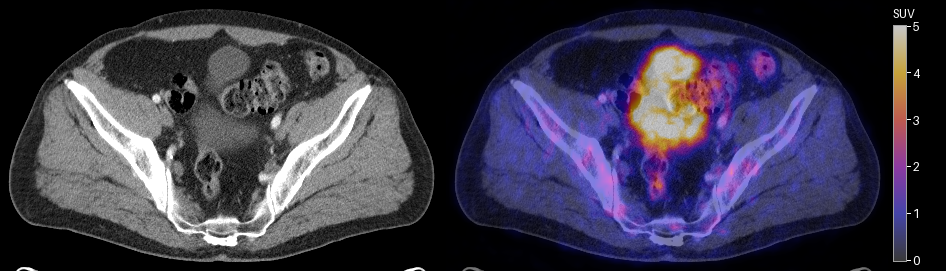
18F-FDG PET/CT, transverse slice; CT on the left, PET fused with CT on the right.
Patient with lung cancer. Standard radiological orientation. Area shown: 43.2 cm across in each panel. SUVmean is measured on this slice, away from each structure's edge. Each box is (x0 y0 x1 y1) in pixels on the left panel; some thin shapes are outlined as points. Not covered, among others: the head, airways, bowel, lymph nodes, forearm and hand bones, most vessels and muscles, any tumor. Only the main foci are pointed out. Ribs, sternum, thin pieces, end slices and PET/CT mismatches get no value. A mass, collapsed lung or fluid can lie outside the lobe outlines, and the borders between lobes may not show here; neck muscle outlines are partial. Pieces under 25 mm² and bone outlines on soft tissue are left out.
The slice passes through the pelvis.
Outlined structures:
- Urinary bladder: (217 61 244 77); peak over SUV 5, where the scale ends
- Left iliac artery: (271 113 281 128)
- Right iliac artery: (153 95 160 101)
- Left iliac vein: (275 127 284 140)
- Right iliac vein: (159 107 172 126)
- Left gluteus maximus: (267 182 407 243); SUVmean about 0.5
- Right gluteus maximus: (38 172 180 243); SUVmean about 0.6
- Left gluteus medius: (307 101 406 192); SUVmean about 0.7
- Right gluteus medius: outline 51,101 63,105 73,128 93,152 133,176 138,184 128,184 106,174 78,174 48,168 42,161 41,145 47,128 47,105; SUVmean about 0.8
- Left gluteus minimus: outline 370,95 380,95 383,103 369,119 363,135 343,157 322,163 322,159 352,131 359,110; SUVmean about 0.8
- Right gluteus minimus: outline 62,90 77,99 90,123 123,156 124,161 94,148 65,106; SUVmean about 1.0
- Left iliopsoas: (284 76 361 141); SUVmean about 0.6
- Right iliopsoas: (81 75 158 135); SUVmean about 0.6
- Left ilium: outline 365,85 369,85 371,91 355,115 351,131 312,167 283,209 275,212 271,184 291,150 327,129 338,117 345,101; SUVmean about 1.2
- Right ilium: outline 70,81 89,90 116,121 152,142 164,167 164,211 158,208 147,185 127,158 94,126 84,105 68,88; SUVmean about 1.3
- Sacrum: outline 167,176 177,201 177,214 190,224 197,226 219,216 235,218 244,224 255,217 255,210 267,197 268,185 274,220 263,234 252,240 239,234 235,245 211,243 201,232 188,234 179,231 168,218; SUVmean about 1.1
On PET there is increased uptake at (186 49 258 139), in or next to the urinary bladder (peak over SUV 5, where the scale ends).